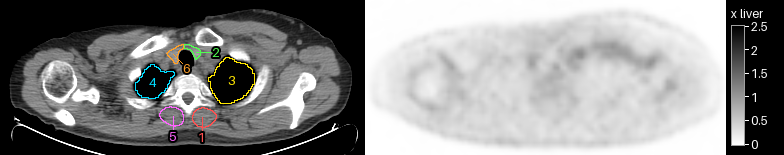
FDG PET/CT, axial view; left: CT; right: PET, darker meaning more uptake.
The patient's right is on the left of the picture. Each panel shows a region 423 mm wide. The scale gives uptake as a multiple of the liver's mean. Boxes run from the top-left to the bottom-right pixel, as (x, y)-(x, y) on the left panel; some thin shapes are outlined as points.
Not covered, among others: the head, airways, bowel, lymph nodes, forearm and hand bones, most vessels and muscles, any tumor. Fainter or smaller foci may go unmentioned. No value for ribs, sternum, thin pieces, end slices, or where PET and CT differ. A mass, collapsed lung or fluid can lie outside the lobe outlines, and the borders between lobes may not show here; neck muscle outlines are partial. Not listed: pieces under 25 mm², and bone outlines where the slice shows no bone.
The slice passes through the thoracic inlet.
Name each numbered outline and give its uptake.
1: left deep back muscles, mean uptake 0.4 times the liver's
2: left thyroid lobe
3: left upper lobe, mean uptake 0.3 times the liver's
4: right upper lobe, mean uptake 0.4 times the liver's
5: right deep back muscles, mean uptake 0.4 times the liver's
6: right thyroid lobe
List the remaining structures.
Left clavicle: (196, 29)-(225, 45); mean uptake 0.5 times the liver's
Right clavicle: (130, 36)-(167, 59); mean uptake 0.4 times the liver's
Right humerus: (43, 61)-(76, 103); mean uptake 0.3 times the liver's
Left scapula: outline (304, 72) (314, 76) (315, 85) (302, 95) (304, 109) (296, 126) (291, 126) (291, 109) (275, 107) (261, 113) (283, 99); mean uptake 0.6 times the liver's
Right scapula: (71, 86)-(98, 103) and (54, 108)-(73, 123); mean uptake 0.6 times the liver's
Vertebrae (parts of two levels): (176, 74)-(200, 89) and (161, 89)-(214, 107)
Right ribs: (130, 69)-(140, 81) and (164, 83)-(174, 95) and (130, 99)-(155, 108)
Left ribs: (231, 49)-(248, 63) and outline (263, 71) (266, 71) (265, 81) (260, 91) (247, 103) (237, 106) (251, 93) (260, 73) and (201, 83)-(211, 95)